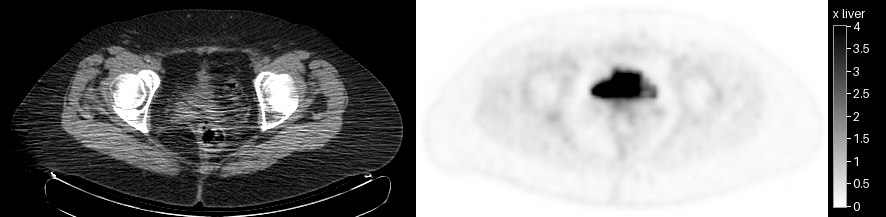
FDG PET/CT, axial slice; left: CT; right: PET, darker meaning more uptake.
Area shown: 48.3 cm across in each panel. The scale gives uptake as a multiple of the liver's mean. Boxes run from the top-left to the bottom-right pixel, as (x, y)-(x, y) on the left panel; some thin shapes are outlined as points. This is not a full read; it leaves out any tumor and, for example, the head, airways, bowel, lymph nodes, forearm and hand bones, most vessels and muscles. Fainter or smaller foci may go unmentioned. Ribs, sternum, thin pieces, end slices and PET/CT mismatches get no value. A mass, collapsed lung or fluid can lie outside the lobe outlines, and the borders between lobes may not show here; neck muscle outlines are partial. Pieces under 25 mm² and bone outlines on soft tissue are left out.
Pelvic level.
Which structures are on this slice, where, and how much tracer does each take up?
Outlined structures:
- Urinary bladder: (189, 70)-(208, 104); peak above 4 times the liver's mean, the top of the scale
- Left external iliac or femoral artery: (262, 57)-(269, 63)
- Right external iliac or femoral artery: (144, 55)-(150, 61)
- Left external iliac or femoral vein: (254, 62)-(262, 72)
- Right external iliac or femoral vein: (150, 59)-(160, 70)
- Left gluteus maximus: outline (331, 117) (337, 118) (338, 126) (326, 141) (293, 151) (253, 172) (235, 175) (224, 172) (228, 163) (269, 138) (296, 126); mean uptake 0.3 times the liver's
- Right gluteus maximus: (65, 115)-(176, 174); mean uptake 0.3 times the liver's
- Left gluteus medius: (313, 83)-(339, 118)
- Right gluteus medius: (68, 75)-(89, 115); mean uptake 0.5 times the liver's
- Left gluteus minimus: (300, 73)-(319, 112)
- Right gluteus minimus: outline (95, 78) (97, 100) (108, 113) (90, 105) (88, 102) (87, 97) (90, 85)
- Left iliopsoas: (265, 54)-(301, 73); mean uptake 0.5 times the liver's
- Right iliopsoas: (114, 51)-(146, 69); mean uptake 0.6 times the liver's
- Left hip bone around the acetabulum: (255, 72)-(296, 129); mean uptake 0.5 times the liver's
- Right hip bone around the acetabulum: (116, 70)-(158, 132); mean uptake 0.8 times the liver's
- Left femur: (266, 80)-(297, 107); mean uptake 0.2 times the liver's
- Right femur: (110, 73)-(145, 108); mean uptake 0.3 times the liver's
On PET there is increased uptake at (175, 68)-(239, 104), in or next to the urinary bladder (peak above 4 times the liver's mean, the top of the scale).